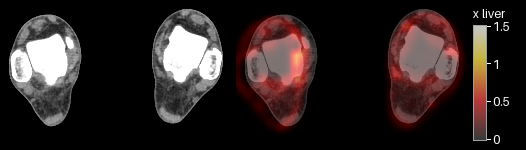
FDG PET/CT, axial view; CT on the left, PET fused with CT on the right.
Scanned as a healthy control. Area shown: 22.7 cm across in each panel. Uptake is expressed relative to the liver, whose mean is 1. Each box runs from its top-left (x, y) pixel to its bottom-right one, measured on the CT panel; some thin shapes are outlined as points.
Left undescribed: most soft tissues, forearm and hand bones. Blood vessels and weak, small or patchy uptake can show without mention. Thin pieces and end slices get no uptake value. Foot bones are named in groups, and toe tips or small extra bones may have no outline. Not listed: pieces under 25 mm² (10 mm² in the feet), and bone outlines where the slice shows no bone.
Ankle or foot level.
The left fibula is at (198, 49) to (221, 79), about 0.1 x liver. Right fibula (11, 51) to (32, 81): about 0.1 x liver. Right tibia at (64, 37) to (73, 49). Left tarsal bones, (163, 26) to (207, 81), about 0.1 x liver. Right tarsal bones (26, 34) to (68, 84): about 0.2 x liver.